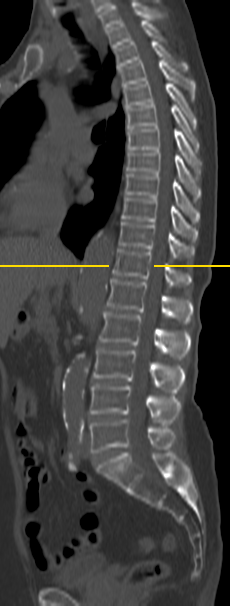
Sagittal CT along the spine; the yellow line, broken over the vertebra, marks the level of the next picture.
The slice is at T12.
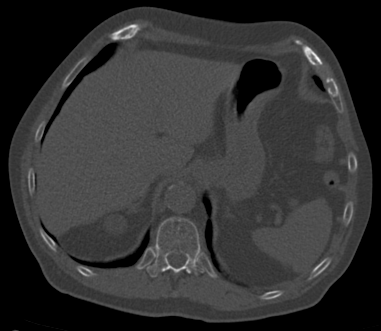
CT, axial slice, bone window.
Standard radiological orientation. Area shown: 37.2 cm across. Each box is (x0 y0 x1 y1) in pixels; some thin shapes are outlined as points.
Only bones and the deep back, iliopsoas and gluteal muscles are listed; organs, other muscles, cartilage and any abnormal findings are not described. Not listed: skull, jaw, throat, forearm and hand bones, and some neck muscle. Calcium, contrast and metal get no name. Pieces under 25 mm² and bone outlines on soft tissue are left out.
T12: (148 217 202 276). The left rib 7 is at (326 82 342 112). Left rib 8: (348 153 356 170). The left rib 9 is at (343 202 353 224). Left rib 10: (309 257 331 278). Left rib 11 at (261 291 284 298). The left rib 12 is at (200 254 217 276). The right rib 7 is at (63 56 90 87). Right rib 8 at (35 122 45 139). Right rib 9 at (28 168 34 193). The right rib 10 is at (40 228 54 250). Right rib 11 at (77 266 94 275). The right rib 12 is at (137 248 154 269). The left paraspinal muscles are at (180 277 250 309). The right paraspinal muscles are at (101 273 170 296).